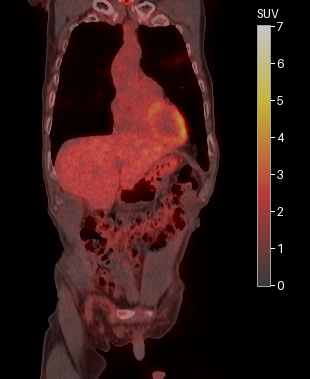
18F-FDG PET/CT, coronal slice; fused image.
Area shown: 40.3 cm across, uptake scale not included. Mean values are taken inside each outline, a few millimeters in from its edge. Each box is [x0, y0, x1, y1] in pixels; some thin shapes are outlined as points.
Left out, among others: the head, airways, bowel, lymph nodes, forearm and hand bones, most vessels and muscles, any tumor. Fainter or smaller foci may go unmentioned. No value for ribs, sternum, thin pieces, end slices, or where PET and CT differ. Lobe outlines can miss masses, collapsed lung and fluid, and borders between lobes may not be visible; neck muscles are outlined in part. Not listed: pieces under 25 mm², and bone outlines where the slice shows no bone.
The plane lies in the front part of the trunk.
| Structure | Location | Uptake |
|---|---|---|
| liver | [55, 135, 169, 209] | mean SUV 2.3 |
| lower lobe of the left lung | [200, 141, 205, 153] and [201, 161, 206, 168] | - |
| lower lobe of the right lung | [50, 109, 111, 162] | mean SUV 0.2, well below the liver |
| middle lobe of the right lung | [55, 86, 115, 127] | mean SUV 0.3, well below the liver |
| upper lobe of the left lung | [139, 26, 205, 147] | mean SUV 0.3, well below the liver |
| upper lobe of the right lung | [59, 23, 122, 87] | mean SUV 0.3, well below the liver |
| stomach with its contents | [117, 158, 176, 205] | mean SUV 1.5, below the liver |
| heart muscle | outline 162,101 175,105 183,114 187,138 181,145 172,145 165,142 149,127 149,109 | mean SUV 2.7, above the liver |
| right atrium | [109, 92, 132, 128] | mean SUV 1.7, below the liver |
| left ventricle | [158, 109, 183, 143] | mean SUV 2.2, similar to the liver |
| right ventricle | [120, 92, 163, 140] | mean SUV 2.0, similar to the liver |
| aorta | [111, 43, 140, 100] | mean SUV 1.7, below the liver |
| right femoral artery | [86, 298, 91, 318] | - |
| pulmonary artery | [140, 77, 161, 93] | mean SUV 1.7, below the liver |
| right iliopsoas muscle | [66, 293, 73, 305] | - |
| right pubic bone near the pubic tubercle | [117, 310, 133, 318] | - |
| left clavicle | [132, 2, 153, 22] | mean SUV 1.0 |
| right clavicle | [93, 0, 116, 20] | mean SUV 0.8 |
| right ribs | [88, 15, 96, 20] and [70, 24, 77, 29] and [63, 41, 67, 50] and [56, 58, 61, 67] and [54, 75, 58, 85] and [49, 92, 54, 108] and [46, 118, 51, 134] and [48, 154, 55, 175] | - |
| left ribs | [159, 15, 168, 25] and [175, 26, 181, 33] and [185, 45, 189, 55] and [192, 62, 197, 74] and [198, 81, 203, 91] and [203, 103, 207, 119] and [207, 135, 213, 153] | - |